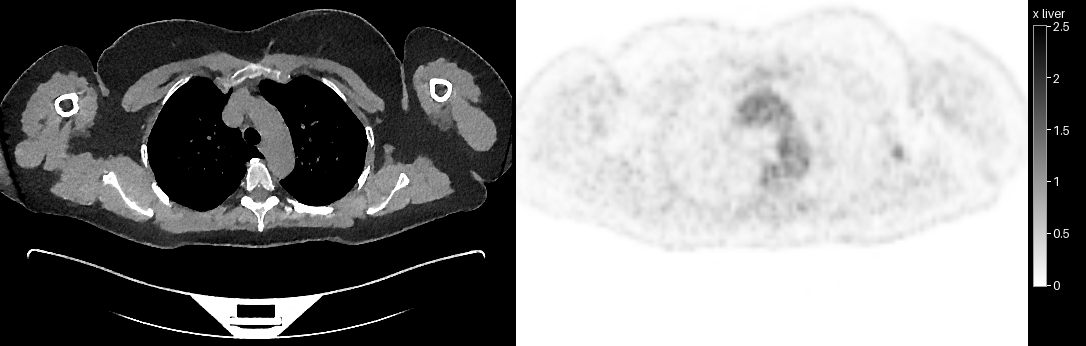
[18F]FDG PET/CT, axial view; left: CT; right: PET, darker meaning more uptake.
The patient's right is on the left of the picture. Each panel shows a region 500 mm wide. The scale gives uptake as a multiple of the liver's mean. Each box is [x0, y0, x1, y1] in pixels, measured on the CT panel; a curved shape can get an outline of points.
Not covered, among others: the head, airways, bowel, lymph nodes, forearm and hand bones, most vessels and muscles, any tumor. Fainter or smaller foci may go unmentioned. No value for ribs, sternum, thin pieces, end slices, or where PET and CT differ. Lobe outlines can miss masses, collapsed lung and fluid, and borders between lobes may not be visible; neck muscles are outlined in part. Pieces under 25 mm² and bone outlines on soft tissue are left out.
The slice passes through the chest.
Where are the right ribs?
At [163, 76, 190, 103] and [141, 144, 146, 164] and [152, 184, 168, 204].
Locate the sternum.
At [231, 64, 278, 82].
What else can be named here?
Left upper lobe: [259, 75, 367, 197]; mean uptake 0.2 times the liver's
Right scapula: outline 110,172 117,179 125,197 143,210 149,208 152,212 151,215 141,214 130,207 121,197 120,192 104,181 104,176
Vertebrae (parts of two levels): [245, 159, 274, 191] and [242, 196, 252, 201] and [267, 196, 277, 201] and outline 241,199 258,205 278,201 264,213 263,231 258,229 258,216 241,204 and [284, 205, 291, 212]; mean uptake 0.8 times the liver's
Left ribs: [321, 77, 345, 98] and [366, 127, 373, 146] and [358, 167, 370, 189] and [289, 201, 333, 213]
Right humerus: [55, 93, 77, 115]; mean uptake 0.2 times the liver's
Left scapula: [368, 173, 407, 212]
Left humerus: [430, 78, 452, 102]; mean uptake 0.3 times the liver's
Left lower lobe: [282, 184, 340, 206]
Left deep back muscles: [266, 208, 296, 226]; mean uptake 0.3 times the liver's
Right deep back muscles: [224, 208, 256, 227]; mean uptake 0.3 times the liver's
Right upper lobe: [147, 78, 261, 211]; mean uptake 0.2 times the liver's
Aorta: [250, 99, 295, 177]; mean uptake 0.8 times the liver's